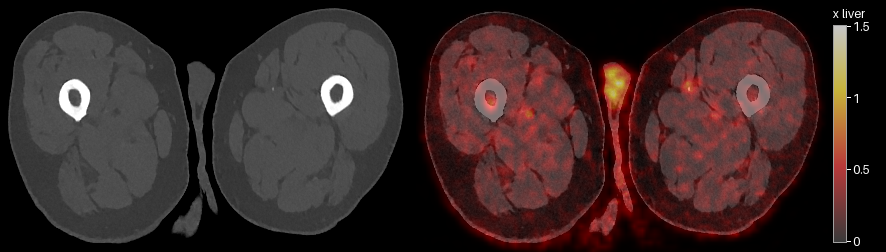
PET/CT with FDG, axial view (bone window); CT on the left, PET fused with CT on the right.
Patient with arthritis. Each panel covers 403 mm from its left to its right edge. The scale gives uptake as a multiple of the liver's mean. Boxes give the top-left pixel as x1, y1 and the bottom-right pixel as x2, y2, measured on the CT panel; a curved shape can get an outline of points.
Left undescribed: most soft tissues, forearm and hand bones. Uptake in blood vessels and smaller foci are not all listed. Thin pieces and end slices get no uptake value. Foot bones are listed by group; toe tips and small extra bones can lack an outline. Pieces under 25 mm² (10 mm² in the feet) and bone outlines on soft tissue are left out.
Thigh level.
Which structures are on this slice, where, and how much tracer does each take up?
| Structure | Location | Uptake |
|---|---|---|
| left femur | x1=321 y1=74 x2=354 y2=116 | mean uptake 0.2 times the liver's |
| right femur | x1=58 y1=77 x2=90 y2=120 | mean uptake 0.2 times the liver's |
There is a focus of increased uptake between the thighs (peak uptake 1.4 times the liver's mean), at x1=189 y1=68 x2=208 y2=101.